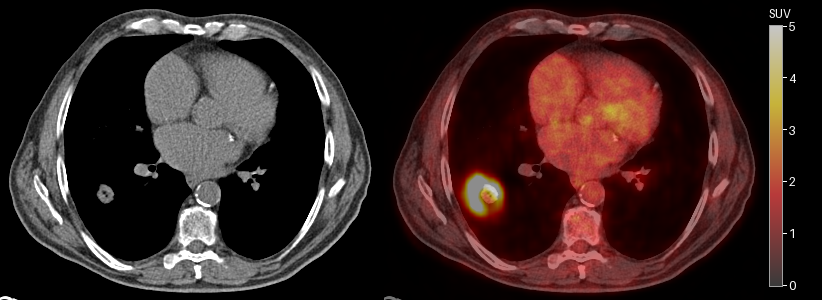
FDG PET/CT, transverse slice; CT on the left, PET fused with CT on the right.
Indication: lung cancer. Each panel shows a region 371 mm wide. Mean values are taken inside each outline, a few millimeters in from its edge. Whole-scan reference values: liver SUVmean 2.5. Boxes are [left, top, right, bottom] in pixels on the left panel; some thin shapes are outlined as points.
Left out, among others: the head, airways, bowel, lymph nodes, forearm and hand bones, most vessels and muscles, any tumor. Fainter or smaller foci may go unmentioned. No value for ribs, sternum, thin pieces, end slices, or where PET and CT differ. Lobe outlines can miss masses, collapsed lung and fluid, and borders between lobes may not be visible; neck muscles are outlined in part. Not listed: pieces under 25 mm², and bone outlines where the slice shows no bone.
The slice passes through the chest.
[{"structure": "left lower lobe", "location": "[220, 113, 323, 259]", "uptake": "SUVmean 0.5, well below the liver"}, {"structure": "right lower lobe", "location": "[75, 150, 189, 259] and [69, 177, 79, 196]", "uptake": "SUVmean 0.5, well below the liver"}, {"structure": "right middle lobe", "location": "[64, 36, 191, 180]", "uptake": "SUVmean 0.4, well below the liver"}, {"structure": "left upper lobe", "location": "outline 250,40 274,41 293,55 313,81 320,110 256,154 253,153 269,142 270,133 277,125 280,90 273,76 260,63 221,45 221,41", "uptake": "SUVmean 0.3, well below the liver"}, {"structure": "myocardium", "location": "[223, 89, 279, 142]", "uptake": "SUVmean 2.1, below the liver"}, {"structure": "left atrium", "location": "[158, 124, 237, 174]", "uptake": "SUVmean 1.9, below the liver"}, {"structure": "right atrium", "location": "[144, 55, 203, 122]", "uptake": "SUVmean 2.1, below the liver"}, {"structure": "left ventricle", "location": "[246, 110, 260, 125] and [220, 109, 226, 123]"}, {"structure": "right ventricle", "location": "[200, 55, 265, 102]", "uptake": "SUVmean 1.7, below the liver"}, {"structure": "aorta", "location": "[195, 181, 220, 205] and [192, 98, 212, 123]", "uptake": "SUVmean 1.9, below the liver"}, {"structure": "left deep back muscles", "location": "[203, 263, 246, 280]", "uptake": "SUVmean 0.9"}, {"structure": "right deep back muscles", "location": "[149, 261, 192, 280]", "uptake": "SUVmean 1.1"}, {"structure": "left scapula", "location": "[330, 179, 343, 196]"}, {"structure": "right scapula", "location": "[34, 177, 61, 222]"}, {"structure": "sternum", "location": "[176, 24, 206, 34]"}, {"structure": "vertebrae (parts of two levels)", "location": "[180, 207, 214, 246] and [164, 250, 225, 268] and [195, 264, 200, 277]", "uptake": "SUVmean 1.7"}, {"structure": "right ribs", "location": "[56, 90, 69, 137] and [58, 158, 68, 203] and outline 84,237 88,238 113,260 132,268 120,269 110,266 96,256"}, {"structure": "left ribs", "location": "[312, 70, 328, 105] and [324, 132, 333, 166] and outline 321,190 323,190 322,199 313,222 309,224 296,245 278,259 300,236 300,230 303,228"}]
A focus of increased uptake lies in the right lung field, in or next to the right lower lobe, at [81, 174, 118, 214]; peak above SUV 5, the top of the scale.